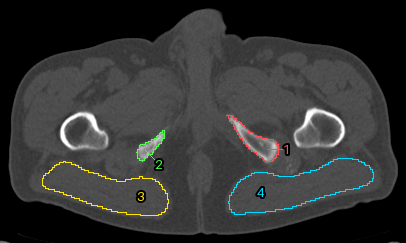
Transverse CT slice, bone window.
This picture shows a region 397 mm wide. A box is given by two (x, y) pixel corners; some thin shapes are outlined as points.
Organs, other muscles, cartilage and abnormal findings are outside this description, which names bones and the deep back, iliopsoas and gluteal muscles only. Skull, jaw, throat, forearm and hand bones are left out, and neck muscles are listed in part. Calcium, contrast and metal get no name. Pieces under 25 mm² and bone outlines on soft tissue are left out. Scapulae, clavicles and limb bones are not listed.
Pelvic level.
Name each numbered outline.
1: left hip bone
2: right hip bone
3: right gluteus maximus
4: left gluteus maximus
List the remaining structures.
Left iliopsoas: (297, 96)-(305, 104)